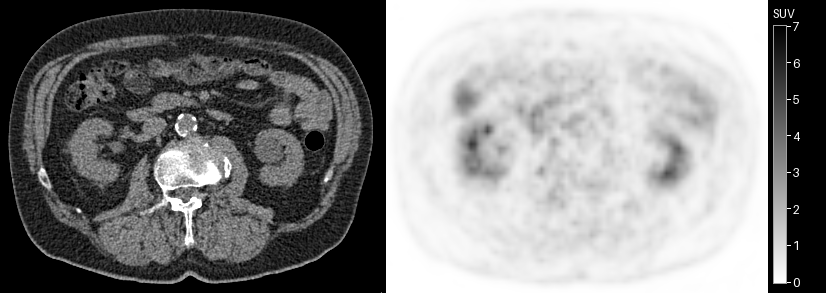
18F-FDG PET/CT, transverse slice; CT on the left, PET in inverted gray scale on the right.
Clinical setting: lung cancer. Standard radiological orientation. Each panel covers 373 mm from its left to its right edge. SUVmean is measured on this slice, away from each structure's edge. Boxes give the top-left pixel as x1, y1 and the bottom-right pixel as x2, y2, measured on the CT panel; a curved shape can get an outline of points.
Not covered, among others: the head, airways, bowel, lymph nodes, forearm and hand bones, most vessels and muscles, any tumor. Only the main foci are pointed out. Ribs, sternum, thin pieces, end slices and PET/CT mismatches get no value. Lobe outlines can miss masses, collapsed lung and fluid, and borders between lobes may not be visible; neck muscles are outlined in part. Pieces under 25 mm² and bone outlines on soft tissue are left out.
Abdominal level.
Left kidney x1=254 y1=129 x2=303 y2=184: mean SUV 2.5. The right kidney is at x1=70 y1=118 x2=120 y2=181, mean SUV 3.2. Pancreas x1=151 y1=92 x2=181 y2=111: mean SUV 2.3. Aorta, x1=174 y1=113 x2=196 y2=135, mean SUV 2.0. IVC, x1=142 y1=116 x2=166 y2=135, mean SUV 2.2. The left paraspinal muscles are at x1=196 y1=207 x2=264 y2=258, mean SUV 0.9. Right paraspinal muscles, x1=102 y1=215 x2=183 y2=261, mean SUV 0.8. Left psoas muscle, x1=217 y1=138 x2=246 y2=197, mean SUV 0.9. Right psoas muscle x1=128 y1=161 x2=149 y2=203: mean SUV 0.8. Vertebra, x1=154 y1=152 x2=220 y2=189 and outline 165,195 180,199 184,204 191,198 200,201 200,206 193,209 190,215 192,243 189,245 185,243 187,224 183,211 173,209 169,200 150,211 161,203, mean SUV 1.3. Right rib at x1=39 y1=169 x2=49 y2=186.
Increased uptake in or close to the left kidney lies at x1=278 y1=169 x2=288 y2=177 and x1=288 y1=147 x2=293 y2=152; highest among them: SUV up to 4.9 here. Increased uptake in or close to the right kidney lies at x1=82 y1=137 x2=90 y2=150 and x1=99 y1=126 x2=103 y2=133; brightest of these: SUV up to 5.4 here.